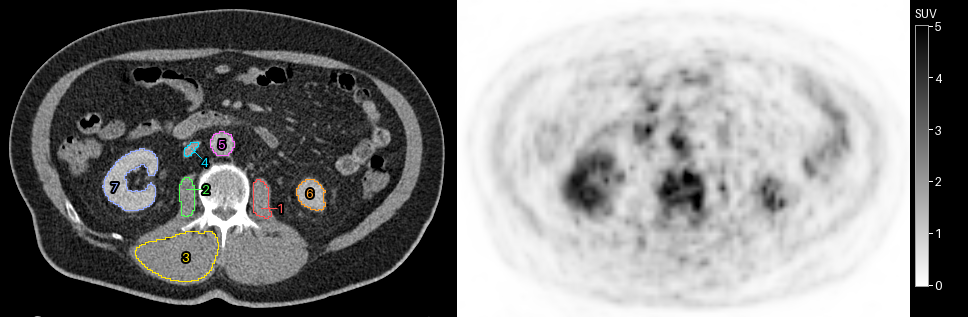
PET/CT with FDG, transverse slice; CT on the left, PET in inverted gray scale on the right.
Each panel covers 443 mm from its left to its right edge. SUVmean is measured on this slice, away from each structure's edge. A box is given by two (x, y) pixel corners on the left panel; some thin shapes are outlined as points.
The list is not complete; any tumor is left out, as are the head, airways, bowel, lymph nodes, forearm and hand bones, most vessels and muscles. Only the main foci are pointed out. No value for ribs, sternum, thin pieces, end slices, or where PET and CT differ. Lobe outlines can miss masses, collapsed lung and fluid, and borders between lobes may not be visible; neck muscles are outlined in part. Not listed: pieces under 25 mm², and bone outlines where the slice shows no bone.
The slice passes through the abdomen.
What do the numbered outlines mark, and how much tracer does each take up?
1: left psoas, SUVmean about 1.3
2: right psoas, SUVmean about 0.9
3: right deep back muscles, SUVmean about 1.0
4: inferior vena cava
5: aorta, SUVmean about 3.7
6: left kidney, SUVmean about 3.2
7: right kidney, SUVmean about 3.6
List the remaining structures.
Left deep back muscles: (227, 230)-(301, 281); SUVmean about 1.0
Vertebra: (185, 165)-(255, 246); SUVmean about 4.0
Right ribs: (65, 199)-(78, 220) and (113, 233)-(120, 238)